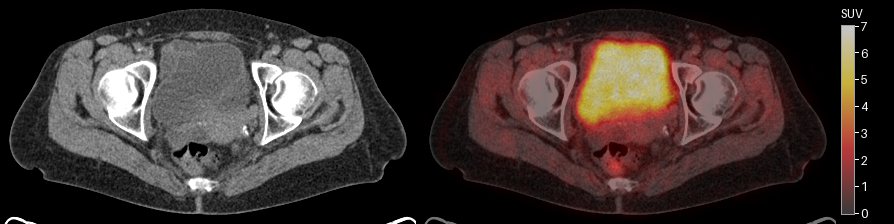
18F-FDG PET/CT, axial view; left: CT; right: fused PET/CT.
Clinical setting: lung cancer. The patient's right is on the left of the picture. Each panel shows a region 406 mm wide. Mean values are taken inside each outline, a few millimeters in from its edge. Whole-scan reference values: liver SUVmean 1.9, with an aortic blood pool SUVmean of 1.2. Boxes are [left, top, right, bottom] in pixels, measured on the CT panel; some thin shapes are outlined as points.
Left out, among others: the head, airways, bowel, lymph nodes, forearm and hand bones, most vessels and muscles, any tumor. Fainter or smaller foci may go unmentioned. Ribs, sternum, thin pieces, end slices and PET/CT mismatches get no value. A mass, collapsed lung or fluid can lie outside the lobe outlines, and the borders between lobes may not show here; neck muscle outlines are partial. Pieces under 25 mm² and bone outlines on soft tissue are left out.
The slice passes through the pelvis.
Structures:
Bladder: [152, 43, 248, 120]; SUV up to 6.8 here
Left external iliac or femoral artery: [272, 45, 280, 53]
Right external iliac or femoral artery: [134, 42, 142, 50]
Left external iliac or femoral vein: [261, 50, 271, 61]
Right external iliac or femoral vein: [141, 47, 153, 58]
Left gluteus maximus: outline 354,119 361,124 359,132 337,152 281,170 250,189 229,192 226,184 234,171 253,164 272,151 342,127; mean SUV 0.6
Right gluteus maximus: outline 55,110 71,124 113,136 154,164 167,168 179,182 179,189 168,192 117,164 75,152 58,143 52,133; mean SUV 0.7
Left gluteus medius: [331, 114, 344, 126]
Right gluteus medius: [54, 65, 83, 123]; mean SUV 1.0
Left gluteus minimus: [318, 84, 331, 115]
Right gluteus minimus: [78, 84, 105, 118]; mean SUV 0.8
Left iliopsoas muscle: [281, 48, 305, 67]; mean SUV 1.1
Right iliopsoas muscle: [106, 42, 134, 61]; mean SUV 0.9
Left pelvic bone around the acetabulum: outline 251,62 279,68 279,80 272,81 267,87 268,100 273,98 278,108 301,118 293,129 264,144 260,141 265,132 265,108 260,88 252,75; mean SUV 0.8
Right pelvic bone around the acetabulum: [108, 61, 156, 140]; mean SUV 0.6
Coccyx or lowest sacrum: [188, 178, 213, 190]
Left femur: [272, 71, 317, 117]; mean SUV 0.5
Right femur: [98, 68, 136, 108]; mean SUV 0.5